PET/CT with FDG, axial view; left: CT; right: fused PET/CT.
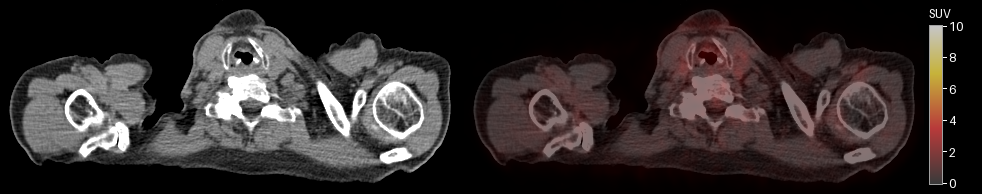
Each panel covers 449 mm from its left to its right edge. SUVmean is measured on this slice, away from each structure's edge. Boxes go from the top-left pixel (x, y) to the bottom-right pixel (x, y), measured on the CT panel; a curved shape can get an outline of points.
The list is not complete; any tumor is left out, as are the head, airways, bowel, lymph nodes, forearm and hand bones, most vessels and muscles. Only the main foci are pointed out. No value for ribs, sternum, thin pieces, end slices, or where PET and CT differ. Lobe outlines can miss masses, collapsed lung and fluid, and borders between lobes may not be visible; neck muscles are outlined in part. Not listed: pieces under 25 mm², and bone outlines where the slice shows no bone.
Lower neck.
[{"structure": "left deep back muscles (part)", "location": "(257, 121) to (285, 148)", "uptake": "SUVmean about 0.6"}, {"structure": "right deep back muscles (part)", "location": "(209, 121) to (240, 145)", "uptake": "SUVmean about 0.6"}, {"structure": "left clavicle", "location": "outline (319, 81) (352, 124) (348, 136) (332, 121) (317, 86)", "uptake": "SUVmean about 0.7"}, {"structure": "right clavicle", "location": "(115, 123) to (129, 149)"}, {"structure": "left humerus", "location": "(373, 82) to (423, 138)", "uptake": "SUVmean about 0.4"}, {"structure": "right humerus", "location": "(65, 89) to (109, 131)", "uptake": "SUVmean about 0.5"}, {"structure": "left scapula", "location": "(381, 147) to (409, 162) and (349, 92) to (364, 125) and (371, 123) to (380, 131)", "uptake": "SUVmean about 0.5"}, {"structure": "right scapula", "location": "(80, 121) to (117, 156)", "uptake": "SUVmean about 0.7"}, {"structure": "vertebrae (parts of three levels)", "location": "(229, 75) to (257, 80) and outline (246, 81) (259, 82) (267, 92) (277, 93) (279, 97) (271, 95) (266, 101) (240, 98) (237, 106) (243, 118) (223, 111) (220, 102) (228, 99) (220, 98) (217, 93) (228, 93) (232, 97) (234, 88) and (206, 104) to (228, 118) and (267, 106) to (294, 120) and (261, 107) to (271, 115) and (247, 122) to (256, 129)", "uptake": "SUVmean about 1.1"}, {"structure": "left rib", "location": "(292, 109) to (299, 115)"}]